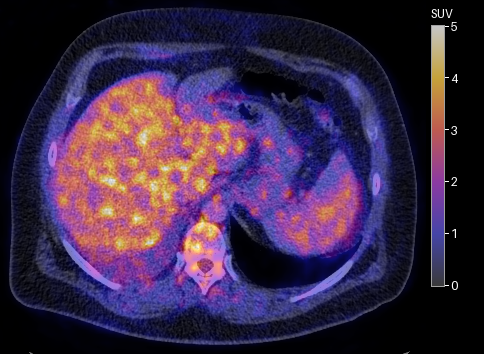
18F-FDG PET/CT, axial slice; PET fused with CT.
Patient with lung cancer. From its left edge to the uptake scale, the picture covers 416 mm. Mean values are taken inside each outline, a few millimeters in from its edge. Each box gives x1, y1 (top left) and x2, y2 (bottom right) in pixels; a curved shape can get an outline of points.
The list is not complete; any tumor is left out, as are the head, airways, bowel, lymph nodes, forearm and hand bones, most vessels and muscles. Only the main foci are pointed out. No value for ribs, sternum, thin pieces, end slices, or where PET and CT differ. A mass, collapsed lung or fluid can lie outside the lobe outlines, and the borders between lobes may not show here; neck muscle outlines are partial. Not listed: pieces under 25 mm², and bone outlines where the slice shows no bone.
Lower chest and upper abdomen.
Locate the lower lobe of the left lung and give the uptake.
Outline 232,220 247,243 272,257 314,261 356,249 322,279 297,285 263,285 247,276 238,263 232,245; mean SUV 0.2.
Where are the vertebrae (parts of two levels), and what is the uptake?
At x1=184 y1=223 x2=224 y2=274 and x1=189 y1=272 x2=223 y2=293; mean SUV 3.2.
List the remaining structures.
Left paraspinal muscles: x1=209 y1=283 x2=266 y2=317; mean SUV 1.1
Spleen: x1=261 y1=149 x2=357 y2=256; mean SUV 2.1
Left ribs: x1=368 y1=127 x2=376 y2=137 and x1=374 y1=174 x2=379 y2=193 and x1=224 y1=256 x2=233 y2=275 and outline 349,260 353,263 339,279 314,293 291,300 313,291 315,287 333,275
Aorta: x1=201 y1=200 x2=226 y2=222; mean SUV 2.0
Portal or splenic vein: x1=171 y1=138 x2=179 y2=148
Right ribs: x1=67 y1=93 x2=79 y2=103 and x1=49 y1=141 x2=56 y2=165 and outline 63,240 73,247 74,251 104,280 119,284 119,286 112,288 87,273 70,256 and x1=177 y1=254 x2=183 y2=268
Stomach with its contents: x1=226 y1=100 x2=300 y2=214; mean SUV 1.3; in or next to it: SUV up to 4.4 here
Right paraspinal muscles: x1=124 y1=281 x2=197 y2=311; mean SUV 1.1
Liver: x1=52 y1=67 x2=246 y2=256; mean SUV 2.9
IVC: x1=171 y1=181 x2=193 y2=202; mean SUV 2.3